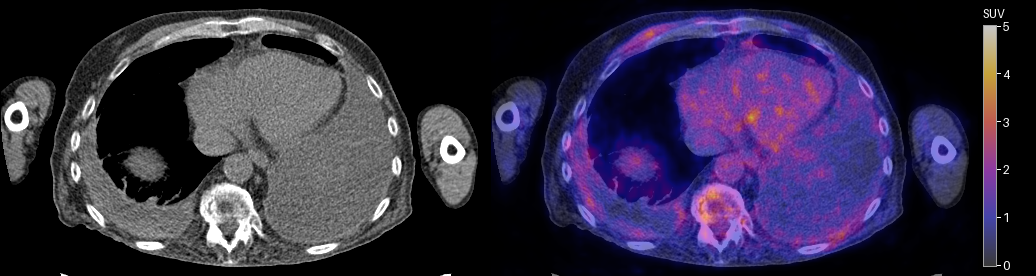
18F-FDG PET/CT, transverse slice; CT on the left, PET fused with CT on the right.
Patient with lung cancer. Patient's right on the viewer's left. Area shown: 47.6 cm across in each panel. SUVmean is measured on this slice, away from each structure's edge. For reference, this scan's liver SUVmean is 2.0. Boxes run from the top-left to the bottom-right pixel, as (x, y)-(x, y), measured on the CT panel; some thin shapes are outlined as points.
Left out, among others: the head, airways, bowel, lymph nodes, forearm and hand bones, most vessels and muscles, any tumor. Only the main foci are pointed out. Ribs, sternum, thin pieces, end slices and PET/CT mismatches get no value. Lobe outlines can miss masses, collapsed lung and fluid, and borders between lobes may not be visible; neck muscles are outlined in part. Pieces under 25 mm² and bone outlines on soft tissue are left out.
Chest.
The right lower lobe is at (97, 95)-(220, 197) and (103, 156)-(121, 186) and (126, 184)-(154, 199) and (98, 150)-(106, 156), SUVmean 0.4, well below the liver. The right middle lobe is at (98, 38)-(231, 110), SUVmean 0.4, well below the liver. Left upper lobe: (263, 35)-(335, 59). Myocardium, outline (309, 63) (328, 66) (340, 75) (342, 93) (339, 101) (325, 119) (293, 144) (285, 147) (269, 144) (255, 128) (252, 108) (283, 75), SUVmean 2.0, similar to the liver. The right atrium is at (186, 68)-(247, 144), SUVmean 1.8, similar to the liver. The left ventricle is at (263, 71)-(336, 133), SUVmean 1.9, similar to the liver. Right ventricle, (217, 51)-(308, 111), SUVmean 1.6, below the liver. The aorta is at (223, 154)-(253, 182), SUVmean 1.9, similar to the liver. Inferior vena cava (194, 126)-(234, 154): SUVmean 1.2, below the liver. Left deep back muscles (237, 243)-(280, 264): SUVmean 1.0. Right deep back muscles, (183, 240)-(220, 262), SUVmean 0.8. Left humerus, (440, 136)-(464, 163), SUVmean 1.1. Right humerus (4, 102)-(28, 131): SUVmean 0.8. The sternum is at (213, 18)-(253, 36). Vertebrae (parts of two levels) (221, 185)-(256, 245) and (218, 186)-(223, 190) and (200, 202)-(208, 219) and (204, 211)-(222, 245) and (211, 235)-(243, 251): SUVmean 1.9. Right ribs: (111, 60)-(126, 79) and (83, 98)-(94, 117) and (72, 132)-(79, 150) and (72, 163)-(79, 182) and (87, 205)-(103, 225) and (137, 242)-(163, 248). Left ribs: (324, 42)-(340, 53) and (368, 77)-(380, 97) and (388, 118)-(396, 136) and (392, 157)-(400, 174) and (372, 199)-(388, 221) and (253, 220)-(263, 234) and (306, 245)-(336, 253).